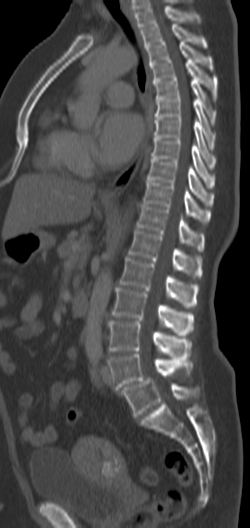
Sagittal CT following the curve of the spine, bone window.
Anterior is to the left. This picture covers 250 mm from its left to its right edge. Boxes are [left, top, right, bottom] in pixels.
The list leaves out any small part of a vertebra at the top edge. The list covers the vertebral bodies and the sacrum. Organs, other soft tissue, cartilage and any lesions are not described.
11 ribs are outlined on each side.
Levels are numbered from the top of the neck down, with 7 cervical, then 12 thoracic (whether or not they carry ribs), then lumbar. Counted this way, this spine has five lumbar vertebrae, the last being L5. Such a spine can be numbered in other ways too.
The vertebral bodies shown are:
C7: [132, 0, 148, 8] (only partly shown)
T1: [137, 10, 153, 25]
T2: [143, 27, 159, 44]
T3: [148, 45, 167, 61]
T4: [153, 63, 173, 79]
T5: [156, 81, 178, 98]
T6: [157, 99, 179, 116]
T7: [156, 120, 181, 137]
T8: [154, 141, 181, 159]
T9: [149, 162, 176, 182]
T10: [146, 183, 173, 203]
T11: [138, 207, 167, 230]
T12: [130, 231, 159, 257]
L1: [121, 259, 153, 287]
L2: [114, 290, 145, 317]
L3: [109, 321, 139, 350]
L4: [109, 355, 142, 384]
L5: [124, 381, 159, 413]
Sacrum and coccyx: [141, 402, 212, 506]